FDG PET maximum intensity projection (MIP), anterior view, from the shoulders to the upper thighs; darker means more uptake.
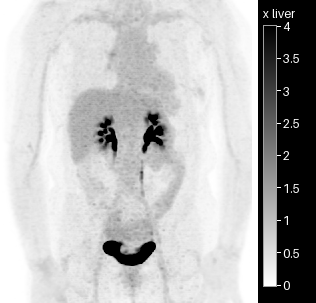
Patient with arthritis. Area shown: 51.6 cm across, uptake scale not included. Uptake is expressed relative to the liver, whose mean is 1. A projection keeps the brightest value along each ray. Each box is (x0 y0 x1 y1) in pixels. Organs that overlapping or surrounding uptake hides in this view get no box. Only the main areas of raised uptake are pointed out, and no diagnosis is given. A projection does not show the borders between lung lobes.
Heart (114 52 178 95): peak uptake 1.5 times the liver's mean. Liver (68 83 165 165): projected value about 1.2 x the liver's mean. The left kidney is at (140 100 173 154), peak over 4 x liver, where the scale ends. Right kidney (90 107 118 155): peak over 4 x liver, where the scale ends. Urinary bladder, (107 241 156 266), peak over 4 x liver, where the scale ends.
Further areas of uptake project over the abdomen or pelvis at (102 239 124 255) and (144 239 155 244); highest among them: peak over 4 x liver, where the scale ends.